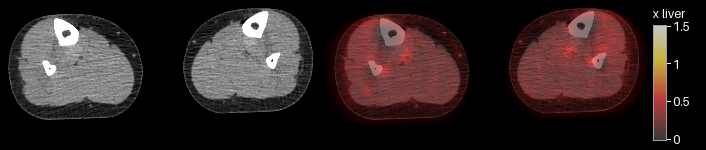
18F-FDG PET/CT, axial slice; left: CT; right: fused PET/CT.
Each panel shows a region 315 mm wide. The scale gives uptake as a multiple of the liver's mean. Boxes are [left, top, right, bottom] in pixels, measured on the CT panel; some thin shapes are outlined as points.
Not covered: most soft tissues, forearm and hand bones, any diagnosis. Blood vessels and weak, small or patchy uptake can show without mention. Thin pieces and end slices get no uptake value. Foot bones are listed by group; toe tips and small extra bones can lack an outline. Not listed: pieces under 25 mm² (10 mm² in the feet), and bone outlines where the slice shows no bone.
Lower legs.
Outlined structures:
- Left fibula: [266, 53, 279, 68]
- Right fibula: [43, 60, 55, 75]
- Left tibia: [242, 11, 268, 38]; mean uptake 0.1 times the liver's
- Right tibia: [53, 18, 78, 46]; mean uptake 0.1 times the liver's